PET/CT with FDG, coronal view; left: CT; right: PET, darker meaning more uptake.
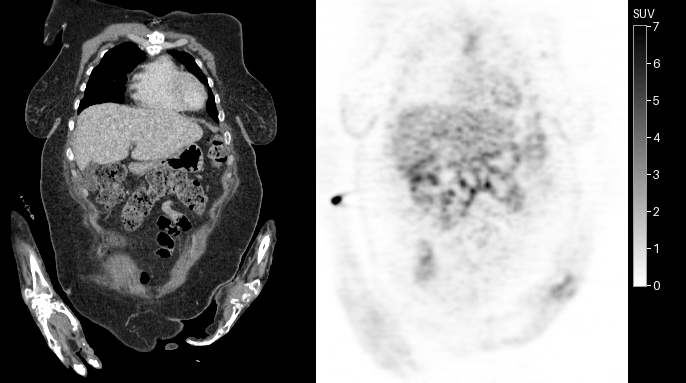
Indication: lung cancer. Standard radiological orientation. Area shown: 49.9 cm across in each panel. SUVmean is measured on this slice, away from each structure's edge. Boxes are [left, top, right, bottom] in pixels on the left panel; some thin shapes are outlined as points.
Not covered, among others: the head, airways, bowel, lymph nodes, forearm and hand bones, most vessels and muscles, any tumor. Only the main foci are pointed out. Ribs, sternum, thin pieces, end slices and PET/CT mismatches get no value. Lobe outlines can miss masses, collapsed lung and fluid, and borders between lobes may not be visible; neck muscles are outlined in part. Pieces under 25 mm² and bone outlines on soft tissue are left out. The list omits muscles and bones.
The plane lies in the front part of the trunk.
[{"structure": "gallbladder", "location": "[82, 162, 96, 189]", "uptake": "SUVmean 1.9"}, {"structure": "liver", "location": "[74, 102, 201, 169] and [82, 189, 87, 195]", "uptake": "SUVmean 2.0"}, {"structure": "right middle lobe", "location": "[77, 65, 133, 112]", "uptake": "SUVmean 0.4"}, {"structure": "left upper lobe", "location": "outline 171,50 178,53 182,52 192,57 205,77 207,84 191,73 172,52 169,52 and [206, 87, 217, 120]"}, {"structure": "right upper lobe", "location": "[96, 42, 142, 66]", "uptake": "SUVmean 0.4"}, {"structure": "stomach", "location": "[129, 143, 203, 174]", "uptake": "SUVmean 2.0; in or next to it: peak SUV 4.2 in this picture"}, {"structure": "myocardium", "location": "[171, 72, 206, 110]", "uptake": "SUVmean 1.4"}, {"structure": "left ventricle", "location": "[181, 80, 201, 107]", "uptake": "SUVmean 1.5"}, {"structure": "right ventricle", "location": "[132, 57, 184, 111]", "uptake": "SUVmean 1.2"}]
A focus of increased uptake lies at the level of the abdomen, 20 cm right of the midline, at [15, 196, 25, 204]; peak above SUV 7, the top of the scale.
There is also increased uptake at [168, 181, 174, 188], [154, 187, 160, 198], [144, 181, 149, 186] and [149, 201, 153, 205] (highest among them: peak SUV 6.8 in this picture), outside the named organs. Uptake is also increased at [95, 174, 106, 182] and [111, 174, 120, 183] (highest among them: peak SUV 5.7 in this picture).